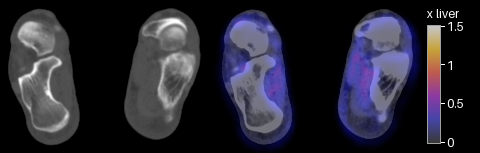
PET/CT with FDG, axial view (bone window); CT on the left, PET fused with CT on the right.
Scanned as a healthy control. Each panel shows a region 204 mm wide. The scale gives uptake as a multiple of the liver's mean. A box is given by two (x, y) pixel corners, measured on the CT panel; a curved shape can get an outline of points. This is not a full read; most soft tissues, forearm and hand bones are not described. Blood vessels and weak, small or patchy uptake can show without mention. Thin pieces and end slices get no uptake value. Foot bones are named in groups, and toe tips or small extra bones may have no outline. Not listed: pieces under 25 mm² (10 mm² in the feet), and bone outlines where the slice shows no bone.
Ankle or foot level.
The left tarsal bones are at (143, 17)-(194, 121), mean uptake 0.1 times the liver's. Right tarsal bones, (17, 20)-(68, 132), mean uptake 0.1 times the liver's.